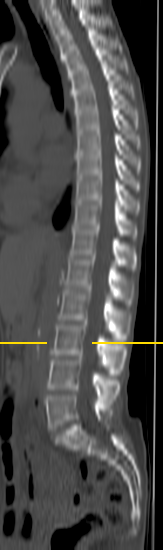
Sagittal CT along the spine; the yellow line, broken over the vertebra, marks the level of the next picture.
The line crosses the L3 vertebral body.
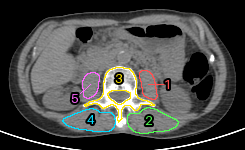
CT, axial slice, soft-tissue window.
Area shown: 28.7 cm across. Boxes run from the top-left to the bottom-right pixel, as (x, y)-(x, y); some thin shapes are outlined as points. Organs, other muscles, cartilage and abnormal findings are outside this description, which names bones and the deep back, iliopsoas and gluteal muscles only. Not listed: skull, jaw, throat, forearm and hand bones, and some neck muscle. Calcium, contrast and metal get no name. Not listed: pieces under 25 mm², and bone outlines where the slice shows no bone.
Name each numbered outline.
1: left psoas
2: left deep back muscles
3: L3 vertebra
4: right deep back muscles
5: right psoas